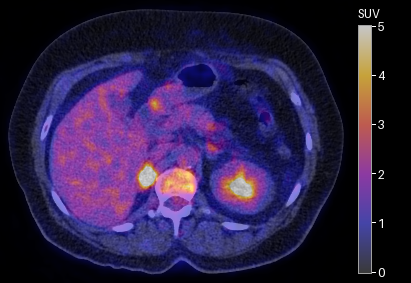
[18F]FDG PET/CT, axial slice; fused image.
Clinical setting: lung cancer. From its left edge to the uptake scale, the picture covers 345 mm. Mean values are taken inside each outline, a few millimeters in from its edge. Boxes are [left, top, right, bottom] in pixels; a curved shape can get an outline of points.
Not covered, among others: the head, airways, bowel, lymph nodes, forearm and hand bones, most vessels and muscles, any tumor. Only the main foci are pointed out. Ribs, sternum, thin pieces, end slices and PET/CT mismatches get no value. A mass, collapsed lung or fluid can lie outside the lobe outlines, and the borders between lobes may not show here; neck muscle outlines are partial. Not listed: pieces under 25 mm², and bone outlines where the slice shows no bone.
The slice passes through the abdomen.
The left adrenal is at [205, 145, 222, 159]. The right adrenal is at [137, 157, 158, 188], no mean, as the focus overlaps it. Gallbladder [109, 93, 130, 116]: mean SUV 1.5, below the liver. Left kidney [209, 160, 275, 213]: mean SUV 2.1, similar to the liver. Liver [49, 71, 147, 225]: mean SUV 2.0. Pancreas [166, 105, 213, 130]: mean SUV 1.7, similar to the liver. The stomach with its contents is at [149, 62, 219, 110], mean SUV 1.1; within 1 cm of its outline or inside it: SUV up to 4.2 here. The aorta is at [176, 146, 198, 167], mean SUV 1.7, similar to the liver. IVC at [149, 143, 170, 158]. Portal or splenic vein: [156, 126, 171, 136]. Left paraspinal muscles [182, 217, 247, 255]: mean SUV 0.7. Right paraspinal muscles, [106, 220, 170, 252], mean SUV 0.7. Left psoas muscle at [199, 193, 204, 201]. Vertebra, [156, 168, 196, 201] and outline 185,206 190,209 187,215 179,219 178,233 174,235 174,222 172,219 161,212 157,212 157,210 167,208 176,213, mean SUV 3.2. Right ribs: [42, 116, 51, 138] and [51, 191, 67, 213] and [112, 223, 131, 230]. Left ribs at [291, 93, 299, 104] and [306, 133, 310, 148] and [288, 183, 299, 204] and [223, 223, 248, 229].
Increased uptake in or close to the left kidney lies at [227, 175, 252, 197]; peak above the display maximum of SUV 5.
A focus of increased uptake lies at the edge of the right adrenal, at [138, 165, 156, 186]; peak above the display maximum of SUV 5.